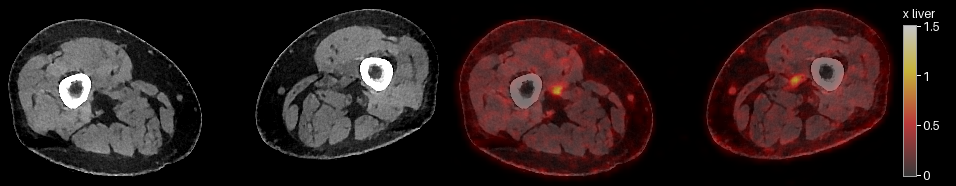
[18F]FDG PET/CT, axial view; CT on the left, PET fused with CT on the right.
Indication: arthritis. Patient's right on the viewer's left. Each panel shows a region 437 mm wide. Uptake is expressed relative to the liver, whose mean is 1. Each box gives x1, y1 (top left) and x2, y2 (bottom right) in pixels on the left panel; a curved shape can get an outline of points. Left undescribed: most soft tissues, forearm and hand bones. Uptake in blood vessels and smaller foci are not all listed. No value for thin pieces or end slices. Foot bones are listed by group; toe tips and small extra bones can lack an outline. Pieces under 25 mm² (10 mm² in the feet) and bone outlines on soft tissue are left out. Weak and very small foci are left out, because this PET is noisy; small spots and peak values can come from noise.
Thigh level.
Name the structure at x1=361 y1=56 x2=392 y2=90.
Left femur, mean uptake 0.1 times the liver's.
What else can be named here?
Right femur: x1=58 y1=73 x2=90 y2=107; mean uptake 0.1 times the liver's